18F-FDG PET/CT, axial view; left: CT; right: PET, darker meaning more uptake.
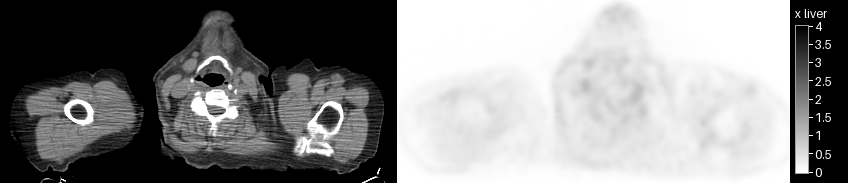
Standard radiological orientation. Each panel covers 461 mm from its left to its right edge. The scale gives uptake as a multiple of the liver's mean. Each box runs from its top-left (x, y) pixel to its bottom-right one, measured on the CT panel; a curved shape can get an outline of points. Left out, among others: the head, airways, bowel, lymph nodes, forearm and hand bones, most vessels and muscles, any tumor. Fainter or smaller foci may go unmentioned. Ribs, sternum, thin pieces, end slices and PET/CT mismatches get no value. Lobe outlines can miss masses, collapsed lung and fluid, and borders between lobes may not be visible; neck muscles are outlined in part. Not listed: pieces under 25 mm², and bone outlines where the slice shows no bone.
Level of the middle cervical spine.
Left clavicle: (297, 138) to (306, 152). The left humerus is at (308, 101) to (342, 140), mean uptake 0.2 times the liver's. Right humerus, (64, 99) to (92, 124), mean uptake 0.2 times the liver's. Left scapula (306, 137) to (331, 154): mean uptake 0.4 times the liver's. Cervical vertebrae (parts of two levels): (205, 89) to (224, 100) and outline (206, 96) (217, 102) (226, 97) (229, 100) (227, 105) (236, 107) (237, 115) (233, 118) (223, 117) (216, 127) (216, 135) (209, 134) (209, 118) (197, 113) (191, 106) (199, 98) (207, 113) (214, 118) (226, 111) (221, 105) (207, 103).